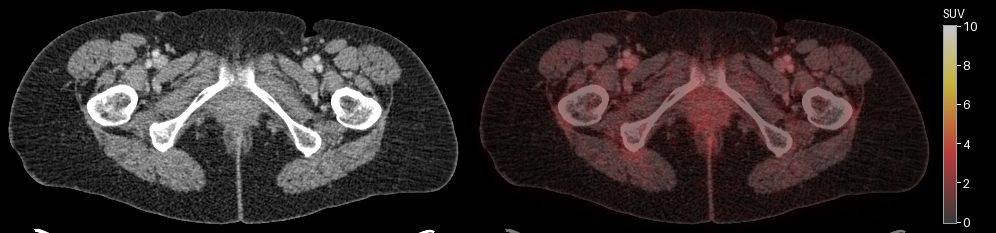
18F-FDG PET/CT, axial slice; CT on the left, PET fused with CT on the right.
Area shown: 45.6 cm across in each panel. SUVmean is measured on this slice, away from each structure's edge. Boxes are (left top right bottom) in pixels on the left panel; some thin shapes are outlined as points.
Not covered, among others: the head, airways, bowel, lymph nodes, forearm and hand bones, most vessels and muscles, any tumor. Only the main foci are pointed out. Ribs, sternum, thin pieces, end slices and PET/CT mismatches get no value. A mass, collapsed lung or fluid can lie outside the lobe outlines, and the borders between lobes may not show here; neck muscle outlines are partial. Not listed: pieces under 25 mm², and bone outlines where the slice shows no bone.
The slice passes through the pelvis.
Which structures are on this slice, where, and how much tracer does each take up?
[{"structure": "left gluteus maximus", "location": "(280 134 378 192)", "uptake": "SUVmean 0.8"}, {"structure": "right gluteus maximus", "location": "(99 133 202 189)", "uptake": "SUVmean 0.9"}, {"structure": "left iliopsoas", "location": "(325 70 343 89)", "uptake": "SUVmean 1.1"}, {"structure": "right iliopsoas", "location": "(125 64 145 86)", "uptake": "SUVmean 1.1"}, {"structure": "left ischium and pubic bone", "location": "outline 248,67 253,70 255,83 288,117 318,134 321,139 315,152 305,155 294,143 293,134 283,120 252,90 243,86 239,74", "uptake": "SUVmean 0.8"}, {"structure": "right ischium and pubic bone", "location": "outline 222,67 232,74 232,81 230,79 226,86 187,116 166,150 157,149 150,135 151,125 175,119 184,113 205,88 216,83", "uptake": "SUVmean 1.0"}, {"structure": "left femur", "location": "(331 87 380 129)", "uptake": "SUVmean 0.8"}, {"structure": "right femur", "location": "(87 85 137 125)", "uptake": "SUVmean 0.8"}]